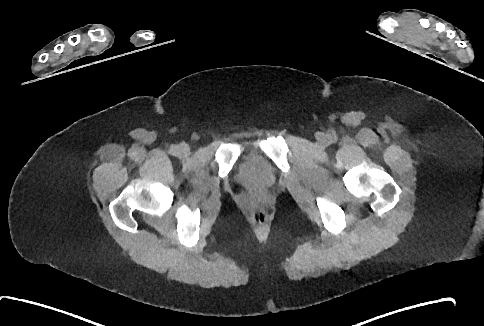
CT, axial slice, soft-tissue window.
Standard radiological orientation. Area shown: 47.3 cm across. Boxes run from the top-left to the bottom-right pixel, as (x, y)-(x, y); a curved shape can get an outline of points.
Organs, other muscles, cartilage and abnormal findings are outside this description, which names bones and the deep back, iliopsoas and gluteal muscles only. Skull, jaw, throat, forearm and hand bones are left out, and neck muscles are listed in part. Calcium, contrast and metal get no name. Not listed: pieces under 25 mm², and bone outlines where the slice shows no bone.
Pelvis.
Left pubic bone: (254, 136)-(287, 173). Left ischium at (317, 199)-(346, 235). The right pubic bone is at (216, 142)-(249, 178). The right ischium is at (176, 210)-(200, 247). Left femur at (345, 164)-(401, 213). Right femur at (108, 184)-(170, 232). Left gluteus maximus: (289, 206)-(408, 278). The right gluteus maximus is at (115, 231)-(245, 285). Left iliopsoas at (340, 137)-(366, 161). The right iliopsoas is at (143, 149)-(171, 176).